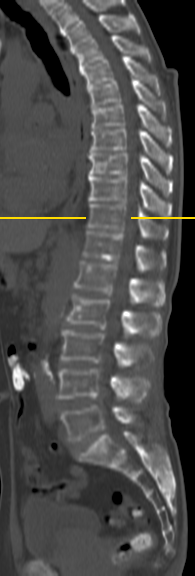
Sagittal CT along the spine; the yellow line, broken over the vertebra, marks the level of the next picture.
Level: T11.
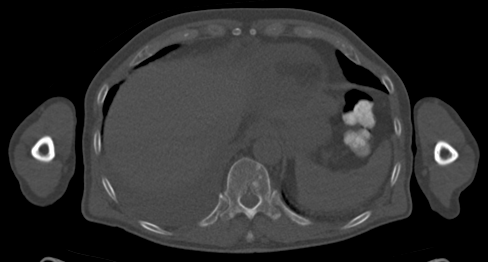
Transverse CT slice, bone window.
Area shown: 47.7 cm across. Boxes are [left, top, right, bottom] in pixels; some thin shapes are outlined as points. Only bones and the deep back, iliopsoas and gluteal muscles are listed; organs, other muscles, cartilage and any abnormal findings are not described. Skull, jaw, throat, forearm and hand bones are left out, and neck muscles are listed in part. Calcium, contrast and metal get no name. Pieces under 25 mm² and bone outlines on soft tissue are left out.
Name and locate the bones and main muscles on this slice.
The part of T10 is at [247, 232, 252, 239]. T11 vertebra at [221, 158, 279, 219]. Left 6th rib: [349, 53, 360, 63]. Left 7th rib at [383, 76, 392, 92]. Left 8th rib at [393, 118, 400, 135]. Left 9th rib: [390, 164, 399, 186]. Left 10th rib at [341, 212, 369, 228]. Left 11th rib: [271, 191, 309, 224]. Right 6th rib: [129, 47, 151, 65]. The right 7th rib is at [98, 86, 108, 105]. Right 8th rib at [95, 132, 100, 154]. The right 9th rib is at [103, 178, 117, 202]. Right 10th rib: [139, 221, 172, 234]. The right 11th rib is at [199, 195, 226, 226]. Left humerus: [434, 140, 458, 166]. Right humerus at [31, 135, 54, 163]. Left deep back muscles: [255, 216, 308, 238]. Right deep back muscles: [198, 218, 245, 240].